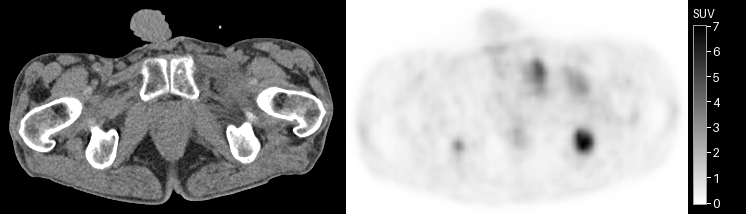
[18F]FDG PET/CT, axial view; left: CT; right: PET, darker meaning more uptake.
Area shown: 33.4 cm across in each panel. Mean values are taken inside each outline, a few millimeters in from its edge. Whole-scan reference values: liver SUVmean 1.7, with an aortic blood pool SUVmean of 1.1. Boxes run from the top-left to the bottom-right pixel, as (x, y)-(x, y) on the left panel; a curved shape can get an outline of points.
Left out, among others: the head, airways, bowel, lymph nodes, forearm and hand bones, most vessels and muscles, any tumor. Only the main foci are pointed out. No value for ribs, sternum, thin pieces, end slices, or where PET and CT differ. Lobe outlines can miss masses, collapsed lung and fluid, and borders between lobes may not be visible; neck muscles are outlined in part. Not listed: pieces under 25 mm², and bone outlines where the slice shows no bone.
Pelvis.
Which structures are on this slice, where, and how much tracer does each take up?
Structures:
- Right femoral artery: (92, 63)-(99, 70)
- Left gluteus maximus: (191, 144)-(308, 197); SUVmean 0.5
- Right gluteus maximus: (32, 155)-(158, 196); SUVmean 0.5
- Left iliopsoas: (251, 57)-(287, 82); SUVmean 0.7
- Right iliopsoas: (57, 67)-(88, 90); SUVmean 0.9
- Left hip bone: (170, 56)-(199, 101); SUVmean 1.9 outside the focus
- Left ischium: (227, 120)-(260, 162)
- Right ischium: (86, 128)-(117, 168); SUVmean 0.9
- Right pubic bone: (140, 57)-(168, 101); SUVmean 1.2
- Left femur: (256, 86)-(325, 136); SUVmean 0.5
- Right femur: (19, 97)-(82, 151); SUVmean 0.4
A focus of increased uptake lies in the left ischium, at (230, 131)-(246, 151); peak above SUV 7, the top of the scale. A focus of increased uptake lies over the left pubic bone, at (189, 64)-(196, 76); peak SUV 4.6 in this picture.